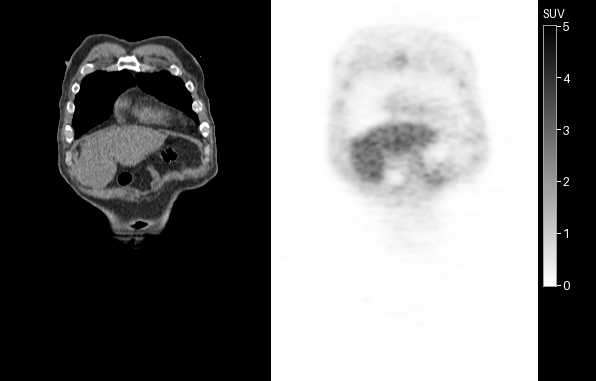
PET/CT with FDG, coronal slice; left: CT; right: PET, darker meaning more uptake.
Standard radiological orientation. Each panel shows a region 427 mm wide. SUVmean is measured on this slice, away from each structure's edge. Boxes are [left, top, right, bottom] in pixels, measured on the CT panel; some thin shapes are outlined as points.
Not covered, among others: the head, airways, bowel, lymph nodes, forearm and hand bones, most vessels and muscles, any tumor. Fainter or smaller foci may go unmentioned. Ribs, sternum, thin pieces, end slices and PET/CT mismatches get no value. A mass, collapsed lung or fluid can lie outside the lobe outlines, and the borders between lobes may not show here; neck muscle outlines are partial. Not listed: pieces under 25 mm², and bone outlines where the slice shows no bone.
The plane lies in the front part of the trunk.
Anatomy and uptake:
Liver: [76, 126, 165, 187]; SUVmean 2.4
Right middle lobe: [73, 83, 128, 136]; SUVmean 0.2, well below the liver
Left upper lobe: [137, 73, 197, 121]; SUVmean 0.3, well below the liver
Right upper lobe: [81, 71, 134, 89]; SUVmean 0.3, well below the liver
Right atrium: [116, 103, 119, 106]
Right ventricle: [139, 109, 166, 123]
Sternum: [116, 56, 139, 70]
Right ribs: [79, 68, 83, 72] and [71, 84, 79, 93] and [67, 103, 73, 112]
Left ribs: [174, 66, 180, 74] and [185, 83, 192, 91] and [191, 101, 200, 112] and [199, 124, 210, 132]